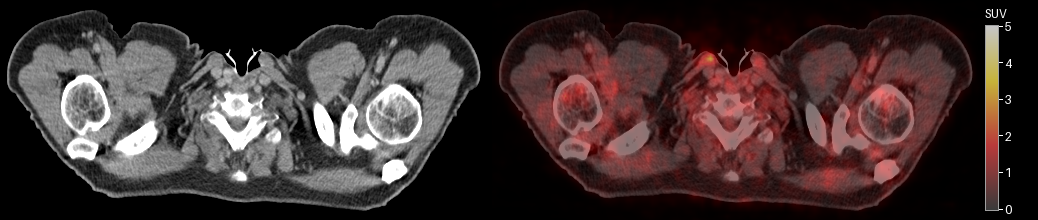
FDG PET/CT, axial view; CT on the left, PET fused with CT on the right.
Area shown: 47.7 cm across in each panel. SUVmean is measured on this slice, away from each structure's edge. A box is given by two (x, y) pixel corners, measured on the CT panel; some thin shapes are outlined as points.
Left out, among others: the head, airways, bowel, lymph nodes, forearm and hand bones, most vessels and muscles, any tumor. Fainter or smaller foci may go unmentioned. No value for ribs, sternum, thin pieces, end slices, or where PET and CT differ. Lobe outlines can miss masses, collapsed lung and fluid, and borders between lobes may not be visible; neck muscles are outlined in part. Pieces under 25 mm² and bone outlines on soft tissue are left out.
Level of the lower cervical spine.
Structures:
Left thyroid lobe: (251, 77)-(255, 85)
Right thyroid lobe: (223, 68)-(232, 84)
Left deep back muscles (part): (246, 140)-(273, 171); SUVmean about 0.8
Right deep back muscles (part): (200, 132)-(228, 167); SUVmean about 0.8
Left clavicle: (313, 101)-(333, 144); SUVmean about 0.4
Right clavicle: (116, 120)-(158, 153); SUVmean about 0.4
Left humerus: (366, 85)-(421, 144); SUVmean about 0.7
Right humerus: (60, 75)-(110, 136); SUVmean about 0.9
Left scapula: (339, 105)-(381, 154) and (382, 160)-(405, 183); SUVmean about 0.8
Right scapula: (68, 135)-(97, 160); SUVmean about 0.6
Vertebrae (parts of three levels): (210, 94)-(263, 115) and outline (209, 113) (223, 117) (235, 133) (243, 131) (252, 117) (277, 114) (278, 118) (265, 122) (243, 147) (233, 150) (217, 125) (201, 119) (202, 114) and (267, 130)-(280, 142) and (236, 173)-(244, 179); SUVmean about 0.8